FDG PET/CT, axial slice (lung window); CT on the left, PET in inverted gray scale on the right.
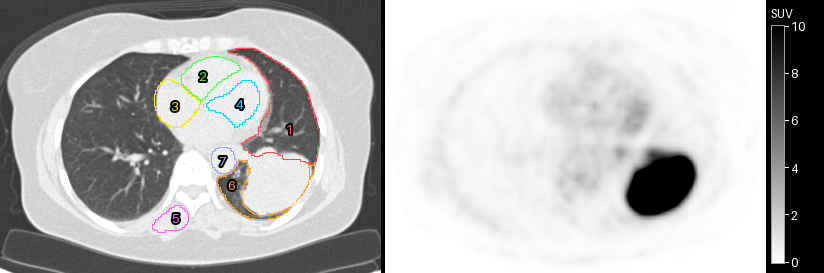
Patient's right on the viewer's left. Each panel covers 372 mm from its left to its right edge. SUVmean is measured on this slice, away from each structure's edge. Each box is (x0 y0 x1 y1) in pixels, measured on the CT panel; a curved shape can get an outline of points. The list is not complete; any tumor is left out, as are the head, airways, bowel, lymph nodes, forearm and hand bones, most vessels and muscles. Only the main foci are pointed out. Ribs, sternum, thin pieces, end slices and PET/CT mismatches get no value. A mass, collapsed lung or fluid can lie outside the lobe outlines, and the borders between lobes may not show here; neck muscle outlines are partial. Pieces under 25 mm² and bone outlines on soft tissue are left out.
The slice passes through the chest.
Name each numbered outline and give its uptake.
1: upper lobe of the left lung, mean SUV 0.6
2: right ventricle, mean SUV 1.4
3: right atrium, mean SUV 1.5
4: left ventricle, mean SUV 1.9
5: right paraspinal muscles, mean SUV 0.6
6: lower lobe of the left lung
7: aorta, mean SUV 1.7
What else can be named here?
Lower lobe of the right lung: (61 122 182 221); mean SUV 0.5
Middle lobe of the right lung: (63 53 188 129); mean SUV 0.3
Heart muscle: outline 241,70 259,73 270,90 267,113 256,127 247,132 238,132 237,128 254,115 260,104 260,91 254,81 241,79 228,92 214,96 205,104 206,97 218,83; mean SUV 1.9
Left atrium: (181 111 233 142); mean SUV 1.6
Left paraspinal muscles: (197 205 233 230); mean SUV 0.7
Sternum: (180 44 196 52)
Vertebra: (174 153 210 184) and (177 196 210 215)
Right ribs: (71 71 94 93) and (55 122 62 149) and (60 171 73 199) and (161 181 176 209) and (88 213 124 232)
Left ribs: (285 63 308 84) and (317 113 325 135) and (314 157 322 184) and (209 182 221 208) and (263 205 299 229)
An area of increased uptake lies in the left lung field, in or next to the upper lobe of the left lung, covering (239 147 312 218); peak above the display maximum of SUV 10.